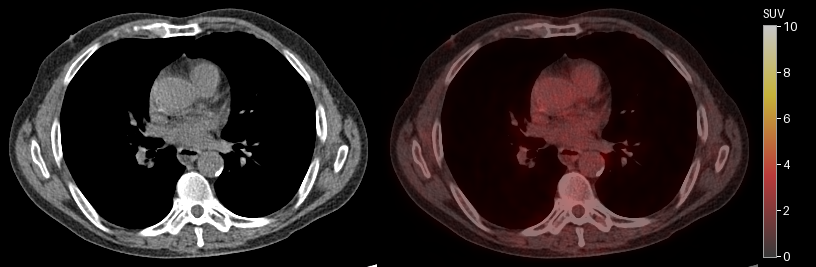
FDG PET/CT, transverse slice; CT on the left, PET fused with CT on the right.
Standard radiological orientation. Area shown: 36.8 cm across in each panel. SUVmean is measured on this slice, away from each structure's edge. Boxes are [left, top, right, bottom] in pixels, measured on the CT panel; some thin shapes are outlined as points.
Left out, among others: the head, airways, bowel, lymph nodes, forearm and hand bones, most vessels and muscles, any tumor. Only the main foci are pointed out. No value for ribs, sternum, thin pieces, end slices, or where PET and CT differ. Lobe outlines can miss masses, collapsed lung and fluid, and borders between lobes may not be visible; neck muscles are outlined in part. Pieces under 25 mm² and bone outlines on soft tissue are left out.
The slice passes through the chest.
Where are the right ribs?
At [65, 45, 96, 84] and [51, 122, 62, 167] and outline 71,185 78,188 98,215 99,223 107,228 108,232 103,231 82,211 72,195 and outline 176,199 181,208 166,230 158,234 143,234 143,230 157,224 169,214.
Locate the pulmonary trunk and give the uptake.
At [191, 62, 219, 95]; mean SUV 1.8.
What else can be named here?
Left atrium: [166, 115, 215, 146]; mean SUV 1.7
Vertebrae (parts of two levels): [169, 173, 228, 234] and [194, 227, 202, 244]; mean SUV 1.5
Right scapula: [31, 141, 48, 176]
Lower lobe of the left lung: [216, 124, 315, 217]; mean SUV 0.5
Left ribs: [286, 51, 310, 81] and [316, 107, 325, 141] and outline 314,161 318,161 318,169 312,186 296,207 300,197 300,185 and outline 215,199 226,210 237,216 267,219 267,221 258,226 230,224 214,208
Aorta: [154, 76, 193, 110] and [197, 151, 224, 177]; mean SUV 1.8
Right paraspinal muscles: [154, 227, 195, 247]; mean SUV 1.2
Middle lobe of the right lung: [89, 78, 150, 154]; mean SUV 0.6
Lower lobe of the right lung: [79, 147, 184, 227] and [148, 141, 159, 146]; mean SUV 0.6
Sternum: [162, 24, 198, 36]
Left scapula: [335, 146, 346, 170]
Upper lobe of the left lung: [186, 33, 315, 138]; mean SUV 0.4
Left paraspinal muscles: [203, 225, 245, 244]; mean SUV 0.9
Upper lobe of the right lung: outline 169,38 191,40 176,57 159,68 151,84 112,77 94,88 88,99 91,126 102,144 115,155 87,183 79,186 63,155 60,120 66,90 72,79 95,51 112,42; mean SUV 0.3